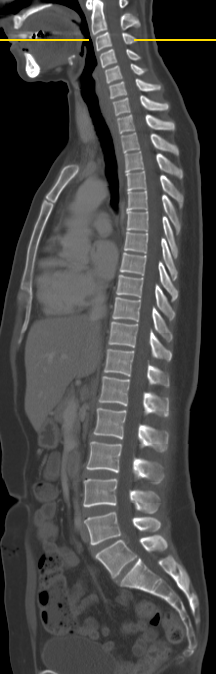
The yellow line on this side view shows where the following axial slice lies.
The line crosses the C3 vertebral body.
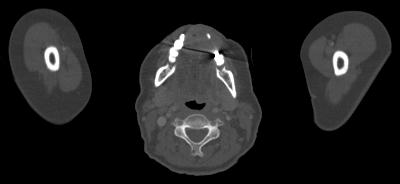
Transverse CT slice, bone window.
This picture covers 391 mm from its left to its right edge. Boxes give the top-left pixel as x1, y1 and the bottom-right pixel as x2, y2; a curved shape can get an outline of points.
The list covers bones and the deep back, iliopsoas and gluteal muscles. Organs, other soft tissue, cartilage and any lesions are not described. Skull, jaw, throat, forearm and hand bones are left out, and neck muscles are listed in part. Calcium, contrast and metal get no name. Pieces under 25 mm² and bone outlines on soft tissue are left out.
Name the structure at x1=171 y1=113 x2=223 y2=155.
C3 vertebra.
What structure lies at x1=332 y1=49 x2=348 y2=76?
Left humerus.
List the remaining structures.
Right humerus: x1=44 y1=44 x2=59 y2=71